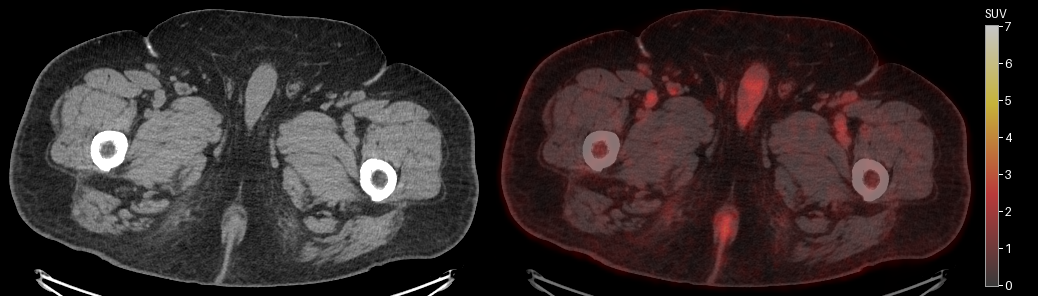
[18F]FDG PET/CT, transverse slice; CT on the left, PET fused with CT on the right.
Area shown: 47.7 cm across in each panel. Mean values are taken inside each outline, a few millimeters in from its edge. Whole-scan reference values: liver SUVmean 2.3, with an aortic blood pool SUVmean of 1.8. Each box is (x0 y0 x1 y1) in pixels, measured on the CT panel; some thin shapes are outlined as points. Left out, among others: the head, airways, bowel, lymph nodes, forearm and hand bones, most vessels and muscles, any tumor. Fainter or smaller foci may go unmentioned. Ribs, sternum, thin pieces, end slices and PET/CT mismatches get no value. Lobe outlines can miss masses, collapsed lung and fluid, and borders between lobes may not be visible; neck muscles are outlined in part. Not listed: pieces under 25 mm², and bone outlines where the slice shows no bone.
Level of the upper thighs, below the pelvic bones.
| Structure | Location | Uptake |
|---|---|---|
| left gluteus maximus | (312 215 396 258) | mean SUV 0.5 |
| right gluteus maximus | (75 191 136 231) | mean SUV 0.5 |
| left femur | (360 159 396 200) | mean SUV 0.8 |
| right femur | (90 130 127 170) | mean SUV 0.8 |